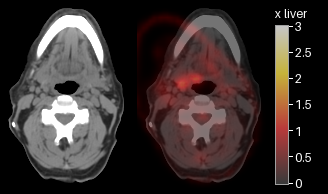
FDG PET/CT, transverse slice; CT on the left, PET fused with CT on the right.
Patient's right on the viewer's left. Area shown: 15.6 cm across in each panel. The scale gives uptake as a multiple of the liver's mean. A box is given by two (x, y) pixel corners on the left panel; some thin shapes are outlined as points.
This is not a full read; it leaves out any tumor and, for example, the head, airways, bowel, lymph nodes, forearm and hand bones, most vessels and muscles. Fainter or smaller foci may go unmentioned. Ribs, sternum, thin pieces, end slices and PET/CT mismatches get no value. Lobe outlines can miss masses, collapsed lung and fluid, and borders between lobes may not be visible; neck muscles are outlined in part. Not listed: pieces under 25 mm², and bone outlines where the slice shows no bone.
Level of the middle cervical spine.
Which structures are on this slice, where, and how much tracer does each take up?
Cervical vertebrae (parts of two levels): (57, 96)-(71, 101) and (42, 101)-(88, 144)